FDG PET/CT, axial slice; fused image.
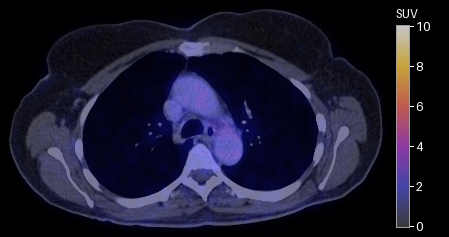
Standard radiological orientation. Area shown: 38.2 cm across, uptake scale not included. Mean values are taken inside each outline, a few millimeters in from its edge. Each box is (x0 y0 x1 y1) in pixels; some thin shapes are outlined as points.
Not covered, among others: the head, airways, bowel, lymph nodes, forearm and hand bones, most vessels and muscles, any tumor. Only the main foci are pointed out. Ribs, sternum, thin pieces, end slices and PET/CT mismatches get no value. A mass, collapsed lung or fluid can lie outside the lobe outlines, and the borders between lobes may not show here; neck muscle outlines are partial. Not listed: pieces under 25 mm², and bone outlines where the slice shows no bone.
Chest.
[{"structure": "left lower lobe", "location": "(224 162 302 189)", "uptake": "SUVmean about 0.8"}, {"structure": "right lower lobe", "location": "(109 152 186 197)", "uptake": "SUVmean about 0.6"}, {"structure": "left upper lobe", "location": "(189 53 317 171)", "uptake": "SUVmean about 0.6"}, {"structure": "right upper lobe", "location": "(83 53 191 188)", "uptake": "SUVmean about 0.5"}, {"structure": "aorta", "location": "(175 76 219 115) and (213 127 242 164)", "uptake": "SUVmean about 2.2"}, {"structure": "left deep back muscles", "location": "(210 189 239 208)", "uptake": "SUVmean about 1.0"}, {"structure": "right deep back muscles", "location": "(169 190 200 209)", "uptake": "SUVmean about 0.9"}, {"structure": "left scapula", "location": "(320 126 348 188)"}, {"structure": "right scapula", "location": "(48 147 92 205)"}, {"structure": "sternum", "location": "(180 42 206 55)"}, {"structure": "vertebrae (parts of two levels)", "location": "(186 144 216 169) and (207 176 216 183) and (184 178 220 200)", "uptake": "SUVmean about 1.8"}, {"structure": "right ribs", "location": "(81 98 95 124) and (76 141 82 160) and outline 185,167 185,178 165,199 149,201 139,206 127,206 118,201 154,195 174,182 and (84 170 100 191)"}, {"structure": "left ribs", "location": "(292 79 309 97) and (317 115 325 132) and (314 144 322 164) and outline 218,168 229,180 254,192 274,192 292,184 299,185 277,200 239,196 217,175"}]